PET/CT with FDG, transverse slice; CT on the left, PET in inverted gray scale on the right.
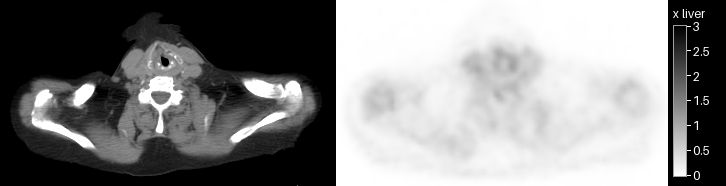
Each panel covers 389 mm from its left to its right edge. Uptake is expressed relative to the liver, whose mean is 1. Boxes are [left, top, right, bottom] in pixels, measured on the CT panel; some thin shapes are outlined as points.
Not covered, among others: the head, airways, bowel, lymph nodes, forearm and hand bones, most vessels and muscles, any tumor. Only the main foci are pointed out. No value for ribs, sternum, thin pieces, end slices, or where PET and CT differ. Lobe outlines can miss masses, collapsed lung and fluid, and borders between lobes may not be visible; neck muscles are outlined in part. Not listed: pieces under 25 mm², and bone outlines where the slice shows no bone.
Level of the middle cervical spine.
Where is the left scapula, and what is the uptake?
Outline 289,82 298,84 302,96 300,107 238,140 232,140 235,133 282,107 280,96; about 0.5 x liver.
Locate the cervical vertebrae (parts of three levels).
At [151, 76, 171, 85] and outline 171,80 172,89 177,91 179,86 181,92 170,99 175,102 164,108 160,115 148,98 140,97 139,93 141,89 147,90 151,82 161,86 and [171, 95, 181, 103] and [156, 116, 162, 132].
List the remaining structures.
Left clavicle: [246, 80, 283, 97]
Right clavicle: [69, 85, 92, 105]
Left paraspinal muscles (part): [166, 112, 187, 134]; about 0.4 x liver
Right scapula: outline 45,90 54,99 47,117 78,134 91,146 83,145 33,122 34,102 37,95
Right paraspinal muscles (part): [135, 110, 154, 131]; about 0.4 x liver